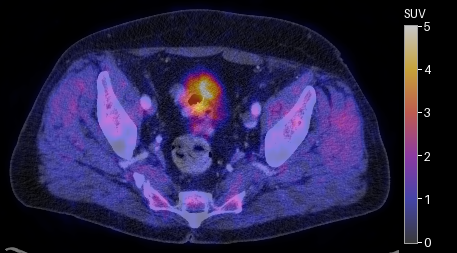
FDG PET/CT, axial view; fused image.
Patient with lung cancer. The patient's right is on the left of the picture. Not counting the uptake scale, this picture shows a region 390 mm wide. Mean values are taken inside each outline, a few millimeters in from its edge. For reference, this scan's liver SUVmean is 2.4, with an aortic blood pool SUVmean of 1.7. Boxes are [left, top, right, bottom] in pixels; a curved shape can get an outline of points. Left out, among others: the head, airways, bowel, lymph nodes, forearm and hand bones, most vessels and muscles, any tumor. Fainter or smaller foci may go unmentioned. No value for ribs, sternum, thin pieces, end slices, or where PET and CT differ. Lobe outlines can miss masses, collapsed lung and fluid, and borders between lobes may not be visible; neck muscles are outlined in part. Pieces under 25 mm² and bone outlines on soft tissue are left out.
Pelvis.
Outlined structures:
Left external iliac artery: [252, 103, 260, 115]
Right external iliac artery: [141, 96, 151, 109]
Left external iliac vein: [243, 111, 255, 127]
Right external iliac vein: [149, 103, 155, 113]
Left gluteus maximus: [239, 174, 362, 226]; SUVmean 0.8
Right gluteus maximus: outline 42,142 48,143 64,159 137,194 148,207 149,218 146,221 136,219 97,202 72,198 50,189 39,172 39,146; SUVmean 0.8
Left gluteus medius: [281, 97, 360, 179]; SUVmean 1.4
Right gluteus medius: [44, 74, 114, 170]; SUVmean 1.2
Left gluteus minimus: outline 321,94 334,97 325,130 308,152 296,155 312,129 316,103; SUVmean 1.2
Right gluteus minimus: [78, 70, 106, 145]; SUVmean 1.1
Left iliopsoas: [261, 71, 312, 127]; SUVmean 1.3
Right iliopsoas: [102, 59, 140, 119]; SUVmean 1.1
Left ilium: [264, 86, 315, 167]; SUVmean 1.3
Right ilium: [96, 71, 135, 164] and [133, 171, 143, 186]; SUVmean 1.4
Sacrum: outline 147,180 170,207 178,204 181,191 209,193 215,207 222,207 235,194 245,191 245,195 238,212 213,213 201,219 197,227 192,227 180,213 150,207 149,199 144,195; SUVmean 1.4
There is increased uptake at [196, 79, 213, 109] (peak above SUV 5, the top of the scale).